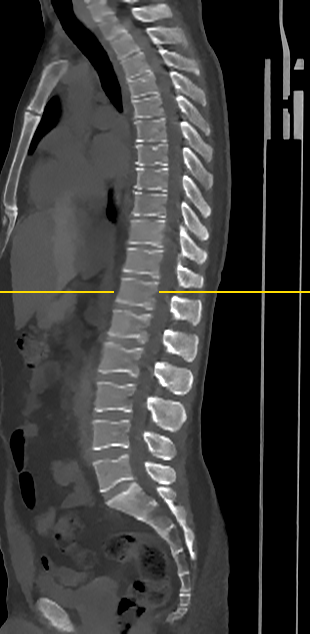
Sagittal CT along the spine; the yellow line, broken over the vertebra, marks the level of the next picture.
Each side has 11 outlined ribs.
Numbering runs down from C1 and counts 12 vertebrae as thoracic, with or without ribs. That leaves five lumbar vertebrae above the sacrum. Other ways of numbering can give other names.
The line crosses the T12 vertebral body.
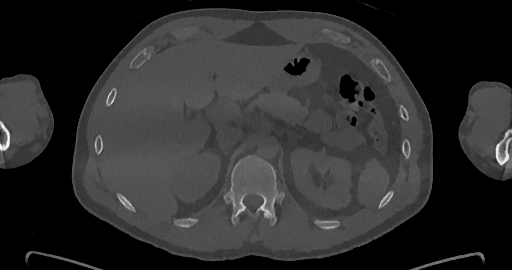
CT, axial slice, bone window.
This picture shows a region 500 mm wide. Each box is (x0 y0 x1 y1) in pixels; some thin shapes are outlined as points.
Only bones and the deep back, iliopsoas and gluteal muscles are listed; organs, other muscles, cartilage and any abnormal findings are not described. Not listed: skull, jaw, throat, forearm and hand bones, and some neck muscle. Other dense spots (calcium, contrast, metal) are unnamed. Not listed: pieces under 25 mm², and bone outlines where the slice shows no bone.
| Structure | Location |
|---|---|
| T12 vertebra | (230 156 275 225) |
| left 7th rib | (371 58 390 80) |
| left 8th rib | (400 106 408 120) |
| left 9th rib | (403 140 410 159) |
| left 10th rib | (378 192 393 208) |
| left 11th rib | (314 220 339 228) |
| right 7th rib | (129 49 150 68) |
| right 8th rib | (106 89 116 106) |
| right 9th rib | (95 135 102 154) |
| right 10th rib | (117 194 136 211) |
| right 11th rib | (175 218 197 227) |
| left humerus | (496 129 511 165) |
| right humerus | (0 120 9 152) |
| left deep back muscles | (261 215 328 247) |
| right deep back muscles | (175 214 248 247) |